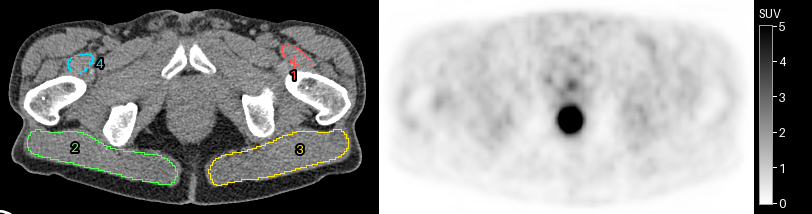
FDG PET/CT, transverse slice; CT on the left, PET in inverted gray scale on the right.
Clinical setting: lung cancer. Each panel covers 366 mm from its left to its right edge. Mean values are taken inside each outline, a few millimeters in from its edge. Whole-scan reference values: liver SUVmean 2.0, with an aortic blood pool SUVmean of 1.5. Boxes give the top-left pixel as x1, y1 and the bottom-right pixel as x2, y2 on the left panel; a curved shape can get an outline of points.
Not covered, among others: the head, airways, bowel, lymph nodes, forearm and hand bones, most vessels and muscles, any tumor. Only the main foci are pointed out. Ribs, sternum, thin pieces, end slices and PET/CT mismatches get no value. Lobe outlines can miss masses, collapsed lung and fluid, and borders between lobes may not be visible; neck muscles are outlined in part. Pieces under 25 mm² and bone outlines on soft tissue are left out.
The slice passes through the pelvis.
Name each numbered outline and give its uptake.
1: left iliopsoas muscle, mean SUV 0.9
2: right gluteus maximus, mean SUV 0.5
3: left gluteus maximus, mean SUV 0.6
4: right iliopsoas muscle, mean SUV 0.8
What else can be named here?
Left ischium: x1=242 y1=94 x2=274 y2=137; mean SUV 1.4
Left pubis: x1=190 y1=43 x2=215 y2=74; mean SUV 1.6
Right ischium: x1=104 y1=103 x2=137 y2=145; mean SUV 1.3
Right pubis: x1=162 y1=46 x2=186 y2=79; mean SUV 1.3
Left femur: x1=286 y1=71 x2=350 y2=124; mean SUV 0.7
Right femur: x1=24 y1=76 x2=85 y2=124; mean SUV 0.7
There is increased uptake outside the named organs at x1=179 y1=106 x2=203 y2=133 (peak above the display maximum of SUV 5).